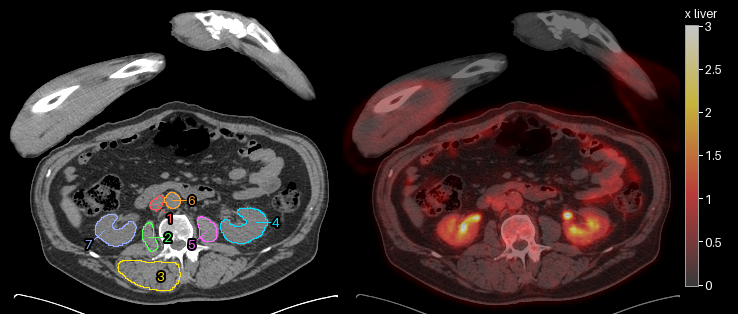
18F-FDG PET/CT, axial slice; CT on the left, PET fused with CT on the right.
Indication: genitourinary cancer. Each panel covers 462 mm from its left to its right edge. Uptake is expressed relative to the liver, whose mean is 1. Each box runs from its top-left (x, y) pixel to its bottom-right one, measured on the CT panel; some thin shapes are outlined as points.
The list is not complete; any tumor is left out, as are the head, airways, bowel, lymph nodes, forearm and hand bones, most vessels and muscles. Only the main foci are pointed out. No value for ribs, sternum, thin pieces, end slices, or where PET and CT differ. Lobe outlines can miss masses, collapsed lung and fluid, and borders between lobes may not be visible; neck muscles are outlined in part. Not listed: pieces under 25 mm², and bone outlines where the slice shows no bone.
Abdominal level.
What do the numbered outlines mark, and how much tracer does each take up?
1: inferior vena cava, mean uptake 1.0 times the liver's
2: right psoas, mean uptake 0.3 times the liver's
3: right deep back muscles, mean uptake 0.3 times the liver's
4: left kidney, mean uptake 1.3 times the liver's
5: left psoas, mean uptake 0.2 times the liver's
6: aorta, mean uptake 0.8 times the liver's
7: right kidney, mean uptake 1.3 times the liver's
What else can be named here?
Liver: (61, 191) to (81, 227)
Left deep back muscles: (187, 251) to (242, 285); mean uptake 0.3 times the liver's
Vertebrae (parts of two levels): (152, 215) to (207, 260) and (186, 252) to (193, 260); mean uptake 0.8 times the liver's
Right rib: (90, 252) to (99, 257)
Left rib: (261, 247) to (270, 252)
Increased uptake in or close to the left kidney lies at (222, 213) to (229, 218) and (228, 227) to (234, 232); highest among them: peak above 3 times the liver's mean, the top of the scale. On PET there is increased uptake at (118, 215) to (137, 233), in or next to the right kidney (peak above 3 times the liver's mean, the top of the scale).